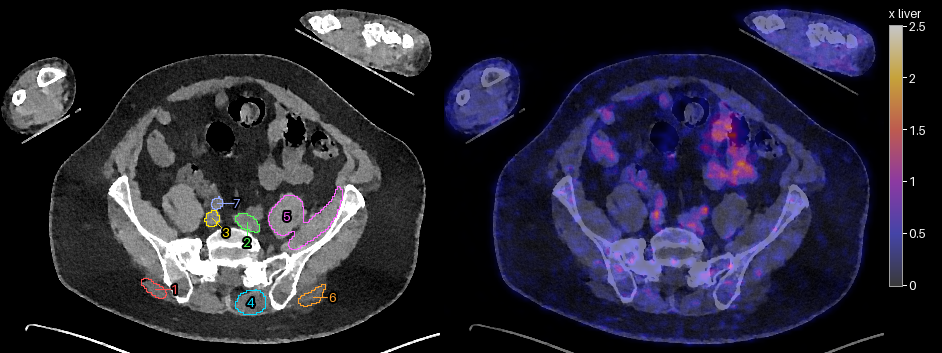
18F-FDG PET/CT, transverse slice; left: CT; right: fused PET/CT.
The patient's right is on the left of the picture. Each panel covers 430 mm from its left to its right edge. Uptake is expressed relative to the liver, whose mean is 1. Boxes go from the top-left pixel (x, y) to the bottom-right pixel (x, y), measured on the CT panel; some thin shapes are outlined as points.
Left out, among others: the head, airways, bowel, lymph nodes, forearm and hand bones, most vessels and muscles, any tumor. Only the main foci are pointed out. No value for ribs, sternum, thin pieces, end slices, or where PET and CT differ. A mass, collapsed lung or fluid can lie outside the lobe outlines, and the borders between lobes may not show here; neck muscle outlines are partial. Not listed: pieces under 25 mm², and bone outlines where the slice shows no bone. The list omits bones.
The slice passes through the pelvis.
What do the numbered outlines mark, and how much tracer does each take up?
1: right gluteus maximus
2: left iliac vein, mean uptake 0.8 times the liver's
3: right iliac vein
4: left deep back muscles, mean uptake 0.3 times the liver's
5: left iliopsoas, mean uptake 0.2 times the liver's
6: left gluteus maximus
7: right iliac artery
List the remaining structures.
Left iliac artery: (249, 207) to (263, 218)
Right deep back muscles: (194, 283) to (223, 311); mean uptake 0.4 times the liver's
Left gluteus medius: outline (360, 210) (365, 212) (365, 225) (350, 254) (319, 282) (304, 286) (301, 278) (311, 259) (333, 241); mean uptake 0.3 times the liver's
Right gluteus medius: outline (107, 201) (113, 201) (122, 210) (134, 231) (156, 255) (162, 270) (160, 275) (146, 271) (118, 240) (107, 214); mean uptake 0.3 times the liver's
Right iliopsoas: (132, 186) to (200, 238); mean uptake 0.2 times the liver's